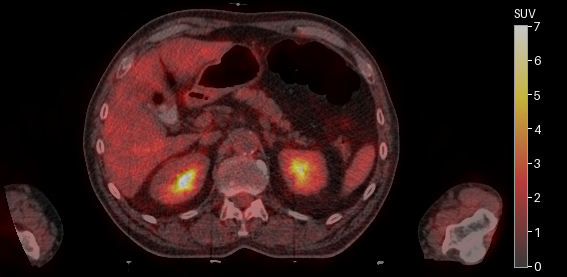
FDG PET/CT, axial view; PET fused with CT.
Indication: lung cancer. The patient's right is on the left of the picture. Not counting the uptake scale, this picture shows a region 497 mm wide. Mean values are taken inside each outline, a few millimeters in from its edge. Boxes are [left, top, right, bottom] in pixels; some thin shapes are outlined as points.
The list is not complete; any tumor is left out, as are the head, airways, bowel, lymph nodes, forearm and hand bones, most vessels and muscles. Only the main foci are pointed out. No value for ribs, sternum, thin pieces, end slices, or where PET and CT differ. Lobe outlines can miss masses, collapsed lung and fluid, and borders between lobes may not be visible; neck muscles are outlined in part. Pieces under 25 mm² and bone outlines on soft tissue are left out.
The slice passes through the abdomen.
Left adrenal gland at [264, 131, 285, 146]. Gallbladder at [138, 84, 150, 101]. The left kidney is at [278, 148, 328, 194], SUVmean about 3.0, above the liver. Right kidney, [149, 153, 210, 203], SUVmean about 2.4, above the liver. Liver, [104, 38, 233, 195], SUVmean about 1.8. Pancreas outline 243,87 262,91 273,99 282,118 290,122 290,130 299,131 300,136 310,141 298,143 289,137 287,129 278,126 259,107 234,98 234,91: SUVmean about 1.1, below the liver. The spleen is at [343, 145, 374, 194], SUVmean about 1.8, similar to the liver. Stomach, [191, 44, 263, 101], SUVmean about 0.6, well below the liver. Aorta, [231, 128, 257, 154], SUVmean about 1.1, below the liver. The inferior vena cava is at [200, 131, 220, 144]. Portal and splenic vein at [195, 115, 210, 126] and [260, 118, 270, 129]. Left deep back muscles [252, 215, 320, 246]: SUVmean about 0.7. The right deep back muscles are at [163, 216, 236, 244], SUVmean about 0.7. Left humerus, [441, 209, 496, 253], SUVmean about 0.4. Right humerus, [18, 230, 39, 258], SUVmean about 0.8. Vertebrae (parts of two levels) at [220, 187, 240, 218] and [246, 188, 259, 194] and [252, 198, 267, 220] and [244, 207, 256, 218] and [229, 208, 240, 218] and [238, 224, 247, 234]. Right ribs: [117, 59, 130, 75] and [101, 104, 106, 118] and [97, 139, 103, 152] and [107, 182, 119, 197] and [180, 211, 196, 218] and [143, 215, 154, 223]. Left ribs: [365, 75, 373, 81] and [377, 108, 384, 123] and [380, 142, 385, 157] and [365, 184, 374, 198] and [289, 211, 310, 218] and [326, 215, 340, 223].
Increased uptake in or close to the left kidney lies at [292, 160, 308, 180]; peak SUV 6.5 in this picture. On PET there is increased uptake at [173, 170, 195, 192], in or next to the right kidney (peak over SUV 7, where the scale ends).